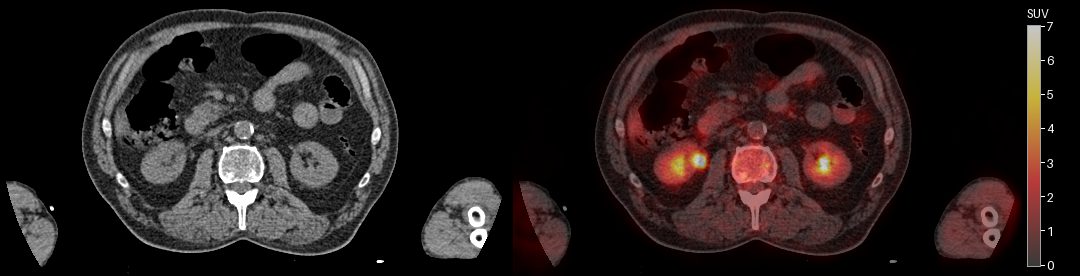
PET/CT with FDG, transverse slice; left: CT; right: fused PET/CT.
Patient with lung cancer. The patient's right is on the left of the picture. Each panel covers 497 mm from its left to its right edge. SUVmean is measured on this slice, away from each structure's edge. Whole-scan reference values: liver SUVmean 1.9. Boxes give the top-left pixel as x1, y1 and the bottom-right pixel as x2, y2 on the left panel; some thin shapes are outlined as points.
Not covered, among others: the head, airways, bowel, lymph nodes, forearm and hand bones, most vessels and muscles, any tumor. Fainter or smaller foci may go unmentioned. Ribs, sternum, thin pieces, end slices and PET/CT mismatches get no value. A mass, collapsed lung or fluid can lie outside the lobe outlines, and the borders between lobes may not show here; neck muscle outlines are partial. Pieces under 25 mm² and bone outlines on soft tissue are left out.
The slice passes through the abdomen.
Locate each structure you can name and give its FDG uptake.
On this slice:
Left kidney: x1=289 y1=141 x2=337 y2=186; SUVmean 2.4, above the liver
Right kidney: x1=141 y1=141 x2=185 y2=183; SUVmean 3.0, above the liver
Liver: x1=114 y1=111 x2=128 y2=135
Pancreas: x1=194 y1=101 x2=225 y2=120; SUVmean 1.1, below the liver
Aorta: x1=234 y1=121 x2=253 y2=138; SUVmean 1.0, below the liver
Inferior vena cava: x1=208 y1=128 x2=219 y2=135
Left deep back muscles: x1=249 y1=199 x2=320 y2=240; SUVmean 0.6
Right deep back muscles: x1=164 y1=204 x2=236 y2=238; SUVmean 0.6
Left psoas: x1=266 y1=148 x2=285 y2=186; SUVmean 0.6
Right psoas: x1=192 y1=151 x2=211 y2=189; SUVmean 0.7
Vertebra: x1=218 y1=145 x2=263 y2=181 and x1=228 y1=191 x2=256 y2=229; SUVmean 2.4
Right ribs: x1=103 y1=121 x2=110 y2=133 and x1=117 y1=173 x2=126 y2=186
Left ribs: x1=372 y1=128 x2=379 y2=143 and x1=358 y1=173 x2=368 y2=186
On PET there is increased uptake at x1=304 y1=155 x2=317 y2=173, in or next to the left kidney (peak above SUV 7, the top of the scale). On PET there is increased uptake at x1=159 y1=157 x2=171 y2=174 and x1=178 y1=153 x2=193 y2=168, in or next to the right kidney (brightest of these: peak above SUV 7, the top of the scale).